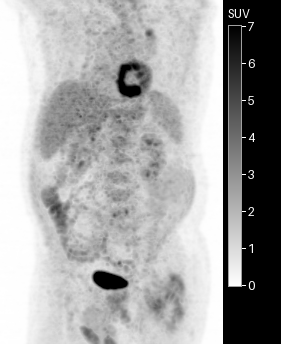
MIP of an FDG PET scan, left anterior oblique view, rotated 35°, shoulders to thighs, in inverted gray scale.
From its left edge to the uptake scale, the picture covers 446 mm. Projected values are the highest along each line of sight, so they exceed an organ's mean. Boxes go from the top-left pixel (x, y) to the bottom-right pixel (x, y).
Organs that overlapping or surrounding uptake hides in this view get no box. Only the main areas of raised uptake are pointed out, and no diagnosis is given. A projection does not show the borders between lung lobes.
Heart, (86, 49) to (154, 99), peak above SUV 7, the top of the scale. The liver is at (37, 78) to (126, 162), projected value about SUV 3.0. Spleen (132, 91) to (184, 147): projected value about SUV 2.3. Right kidney, (63, 119) to (103, 180), peak SUV 4.5 in this picture. The left kidney is at (134, 130) to (169, 188), peak SUV 4.7 in this picture. Urinary bladder, (91, 269) to (130, 291), peak above SUV 7, the top of the scale.
A focus of increased uptake lies in the left lung field, in or next to the left lower lobe, at (145, 29) to (153, 37); peak SUV 4.8 in this picture. There is a focus of increased uptake in the region below the hip bones, near the midline (peak SUV 4.4 in this picture), at (84, 328) to (91, 338).
Further increased uptake at (46, 196) to (66, 225) (peak SUV 5.5 in this picture) lies outside the named organs, though on this projection it may overlap them.